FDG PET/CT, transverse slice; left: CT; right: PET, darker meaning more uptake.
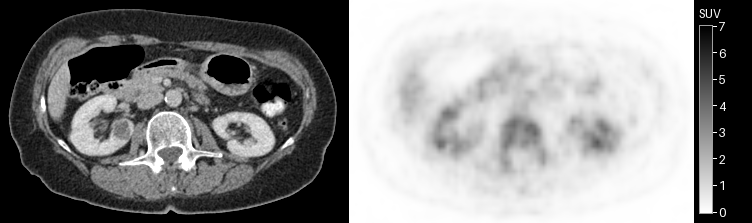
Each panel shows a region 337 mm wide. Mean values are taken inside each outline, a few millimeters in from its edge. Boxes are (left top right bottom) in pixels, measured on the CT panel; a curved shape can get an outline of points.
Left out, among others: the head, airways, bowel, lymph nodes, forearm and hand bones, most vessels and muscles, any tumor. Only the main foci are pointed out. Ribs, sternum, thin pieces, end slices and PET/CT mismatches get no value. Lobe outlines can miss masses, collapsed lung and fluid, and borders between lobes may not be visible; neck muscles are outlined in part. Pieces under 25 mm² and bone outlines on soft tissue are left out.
Abdomen.
The left kidney is at (213 112 273 156), mean SUV 2.5. Right kidney (69 95 133 154): mean SUV 2.0. The liver is at (48 65 68 119), mean SUV 1.9. Pancreas, (128 69 205 94), mean SUV 1.9. Stomach with its contents, (199 54 253 94) and (177 63 184 67), mean SUV 0.9. The aorta is at (165 89 181 107), mean SUV 1.6. IVC (137 94 161 108): mean SUV 1.0. Left paraspinal muscles (179 158 247 194): mean SUV 0.7. Right paraspinal muscles (94 168 167 198): mean SUV 0.8. Left psoas muscle, (194 120 215 147), mean SUV 0.8. Right psoas muscle: (131 125 141 150). The vertebra is at outline 159,112 181,115 189,126 192,147 197,151 219,152 221,156 199,156 193,167 188,167 179,161 183,149 179,145 166,145 156,151 162,164 155,170 142,162 120,164 148,151 148,123, mean SUV 3.0. Right rib at (59 140 68 150). The left rib is at (282 138 293 147).
Increased uptake in or close to the left kidney lies at (245 140 250 146); SUV up to 4.6 here.